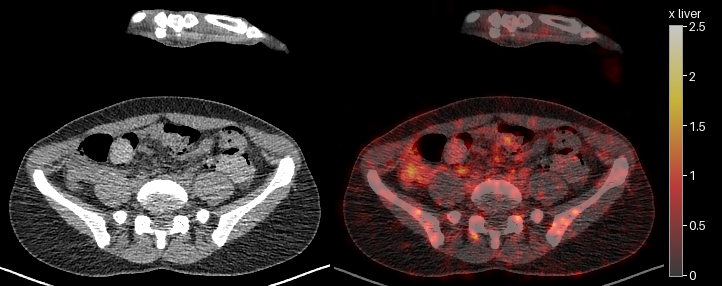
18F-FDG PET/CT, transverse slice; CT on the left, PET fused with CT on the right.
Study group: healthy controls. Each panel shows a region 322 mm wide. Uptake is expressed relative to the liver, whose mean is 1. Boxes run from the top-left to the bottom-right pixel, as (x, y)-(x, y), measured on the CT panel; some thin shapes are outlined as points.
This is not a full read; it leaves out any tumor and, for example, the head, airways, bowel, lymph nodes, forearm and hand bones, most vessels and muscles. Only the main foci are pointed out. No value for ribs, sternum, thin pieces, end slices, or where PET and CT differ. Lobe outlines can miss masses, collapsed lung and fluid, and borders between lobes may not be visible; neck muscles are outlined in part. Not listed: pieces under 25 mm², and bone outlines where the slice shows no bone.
Lower abdomen, at the iliac crests.
| Structure | Location | Uptake |
|---|---|---|
| left iliac artery | (185, 174)-(192, 182) | - |
| right iliac artery | (136, 171)-(147, 179) | - |
| left iliac vein | (165, 174)-(190, 188) | - |
| right iliac vein | (131, 178)-(142, 190) | - |
| left deep back muscles | (168, 234)-(210, 262) | mean uptake 0.2 times the liver's |
| right deep back muscles | (113, 229)-(156, 260) | mean uptake 0.2 times the liver's |
| left gluteus medius | outline (279, 188) (287, 188) (287, 196) (281, 205) (252, 230) (231, 237) (240, 218) | mean uptake 0.1 times the liver's |
| right gluteus medius | outline (49, 201) (68, 209) (84, 221) (90, 233) (85, 236) (71, 227) (51, 207) | - |
| left psoas | (193, 172)-(232, 200) | mean uptake 0.2 times the liver's |
| left iliacus | (223, 184)-(262, 210) | - |
| right psoas | (94, 169)-(130, 203) | mean uptake 0.2 times the liver's |
| right iliacus | (63, 192)-(96, 210) | - |
| left ilium | outline (285, 155) (292, 158) (295, 166) (289, 182) (243, 214) (219, 247) (211, 235) (219, 225) (220, 217) (261, 194) (273, 180) | mean uptake 0.6 times the liver's |
| right ilium | outline (36, 168) (41, 169) (47, 182) (59, 194) (102, 218) (110, 237) (104, 248) (97, 244) (93, 231) (81, 217) (37, 188) (32, 179) | mean uptake 0.6 times the liver's |
| sacrum | (196, 209)-(208, 222) and (114, 211)-(127, 224) and (136, 215)-(150, 224) and (174, 215)-(187, 224) | - |
| vertebra | (139, 180)-(185, 200) and (171, 221)-(184, 233) and (139, 223)-(152, 233) and (156, 231)-(165, 247) | - |